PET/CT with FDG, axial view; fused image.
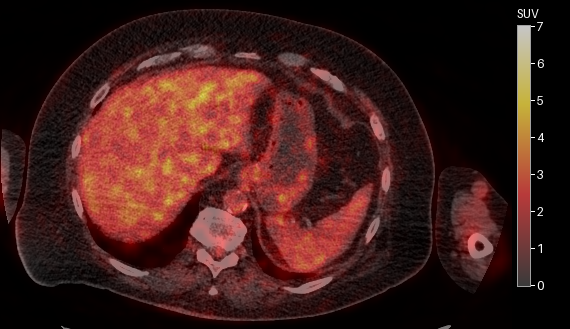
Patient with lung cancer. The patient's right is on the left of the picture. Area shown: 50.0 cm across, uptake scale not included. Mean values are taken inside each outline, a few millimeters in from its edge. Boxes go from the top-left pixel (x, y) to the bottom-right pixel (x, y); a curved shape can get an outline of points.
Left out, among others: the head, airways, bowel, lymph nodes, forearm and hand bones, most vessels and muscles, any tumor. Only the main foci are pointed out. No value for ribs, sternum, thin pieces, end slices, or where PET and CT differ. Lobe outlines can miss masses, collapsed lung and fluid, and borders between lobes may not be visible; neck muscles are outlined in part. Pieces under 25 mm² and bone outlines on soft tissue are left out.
Level of the lung bases and upper abdomen.
Structures:
- Liver: (80, 66) to (271, 239); mean SUV 2.9
- Lower lobe of the left lung: outline (252, 231) (256, 234) (263, 255) (273, 263) (274, 270) (280, 278) (264, 272) (260, 265) (264, 266) (265, 260) (258, 262) (254, 253) and (287, 274) to (305, 278)
- Lower lobe of the right lung: outline (195, 197) (197, 212) (191, 220) (185, 244) (165, 264) (141, 265) (118, 258) (98, 244) (89, 225) (91, 223) (103, 236) (117, 242) (140, 243) (153, 239) (168, 228); mean SUV 0.7, well below the liver
- Spleen: (266, 186) to (371, 270); mean SUV 2.4, below the liver
- Stomach with its contents: (240, 91) to (316, 212); mean SUV 1.5, below the liver
- Aorta: (223, 189) to (247, 213); mean SUV 2.1, below the liver
- IVC: (192, 163) to (214, 181)
- Left paraspinal muscles: (220, 270) to (270, 302); mean SUV 0.9
- Right paraspinal muscles: (157, 266) to (208, 290); mean SUV 0.8
- Left humerus: (468, 233) to (492, 258); mean SUV 1.2
- Vertebrae (parts of three levels): (193, 208) to (243, 250) and (200, 250) to (208, 255) and outline (198, 253) (210, 257) (215, 262) (224, 259) (236, 259) (236, 264) (223, 267) (214, 276) (207, 264) (198, 261) and (226, 254) to (236, 258) and (209, 286) to (216, 295)
- Right ribs: (137, 62) to (146, 68) and (91, 85) to (108, 107) and (72, 136) to (80, 158) and (72, 191) to (82, 218) and (111, 260) to (148, 276)
- Left ribs: (371, 116) to (384, 139) and (383, 168) to (388, 192) and (366, 219) to (377, 242) and (284, 277) to (330, 293)